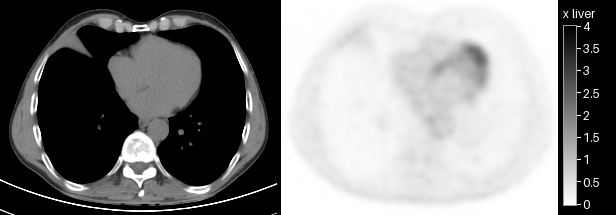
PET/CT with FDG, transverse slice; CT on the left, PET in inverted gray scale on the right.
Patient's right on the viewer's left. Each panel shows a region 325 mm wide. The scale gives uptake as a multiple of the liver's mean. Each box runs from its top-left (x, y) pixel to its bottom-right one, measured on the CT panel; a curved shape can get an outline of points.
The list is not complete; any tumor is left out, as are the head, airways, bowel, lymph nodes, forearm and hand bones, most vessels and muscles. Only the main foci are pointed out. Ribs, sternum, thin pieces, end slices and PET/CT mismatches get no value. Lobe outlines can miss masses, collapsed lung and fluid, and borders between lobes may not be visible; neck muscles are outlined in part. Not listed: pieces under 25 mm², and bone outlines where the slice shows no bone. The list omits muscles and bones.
The slice passes through the chest.
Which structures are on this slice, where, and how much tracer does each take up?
The lower lobe of the left lung is at (158, 89) to (244, 184), about 0.2 x liver. Lower lobe of the right lung, (38, 50) to (137, 182), about 0.1 x liver. Middle lobe of the right lung, (79, 27) to (137, 69), about 0.2 x liver. The upper lobe of the left lung is at outline (189, 27) (212, 29) (226, 39) (242, 71) (243, 88) (195, 102) (209, 83) (209, 54) (201, 44) (190, 44) (160, 33), about 0.2 x liver. Heart muscle, outline (182, 48) (192, 49) (199, 55) (203, 74) (196, 94) (187, 103) (178, 106) (176, 102) (194, 79) (195, 64) (192, 58) (182, 55) (170, 68) (149, 73) (170, 54), up to 2.4 x liver. Left atrium, (129, 87) to (174, 116), about 0.7 x liver. Right atrium (106, 53) to (143, 99): about 0.7 x liver. The left ventricle is at (147, 56) to (194, 101), about 0.8 x liver. The right ventricle is at (131, 37) to (182, 75), about 0.7 x liver. The aorta is at (148, 119) to (169, 141), about 0.8 x liver.